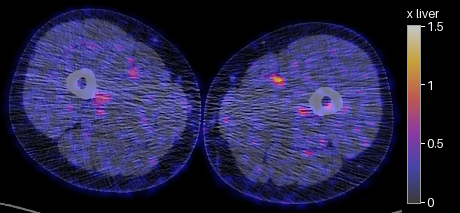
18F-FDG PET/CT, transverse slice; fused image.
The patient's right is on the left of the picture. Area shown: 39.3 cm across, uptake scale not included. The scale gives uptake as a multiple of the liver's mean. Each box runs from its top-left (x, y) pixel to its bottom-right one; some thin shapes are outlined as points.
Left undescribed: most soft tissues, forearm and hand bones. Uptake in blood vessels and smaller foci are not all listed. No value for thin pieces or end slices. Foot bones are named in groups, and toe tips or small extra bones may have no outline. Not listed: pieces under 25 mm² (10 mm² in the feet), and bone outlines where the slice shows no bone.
Thigh level.
Outlined structures:
Left femur: (308, 86) to (342, 115); mean uptake 0.2 times the liver's
Right femur: (66, 68) to (97, 99); mean uptake 0.2 times the liver's